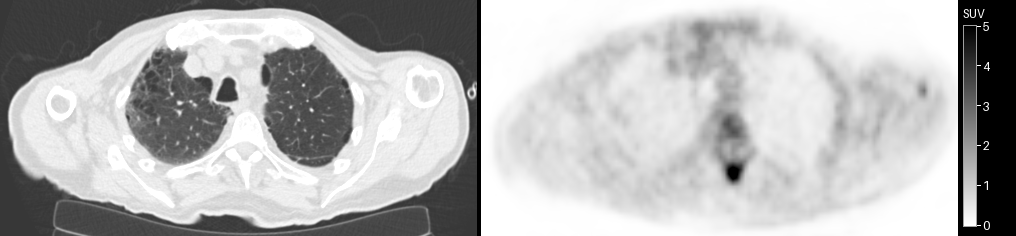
FDG PET/CT, axial view (lung window); left: CT; right: PET, darker meaning more uptake.
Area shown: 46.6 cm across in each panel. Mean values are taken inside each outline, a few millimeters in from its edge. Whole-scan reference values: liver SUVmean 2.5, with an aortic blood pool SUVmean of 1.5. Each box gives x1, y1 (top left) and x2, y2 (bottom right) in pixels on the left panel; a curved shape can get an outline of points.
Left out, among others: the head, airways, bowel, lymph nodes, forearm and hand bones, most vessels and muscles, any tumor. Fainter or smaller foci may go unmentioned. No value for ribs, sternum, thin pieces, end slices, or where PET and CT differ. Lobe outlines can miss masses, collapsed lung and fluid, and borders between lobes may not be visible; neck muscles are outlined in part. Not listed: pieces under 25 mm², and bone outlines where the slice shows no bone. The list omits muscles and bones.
Thoracic level.
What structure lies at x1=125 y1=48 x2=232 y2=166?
Right upper lobe, SUVmean 0.6, well below the liver.
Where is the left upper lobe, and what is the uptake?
At x1=262 y1=45 x2=353 y2=164; SUVmean 0.4, well below the liver.
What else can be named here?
Left lower lobe: x1=307 y1=157 x2=332 y2=167
A focus of increased uptake lies at the edge of the left deep back muscles, at x1=246 y1=163 x2=260 y2=181; peak above SUV 5, the top of the scale. At the edge of a vertebra, degenerative change or muscle can take up FDG; infection, inflammation or a tumor can look the same.